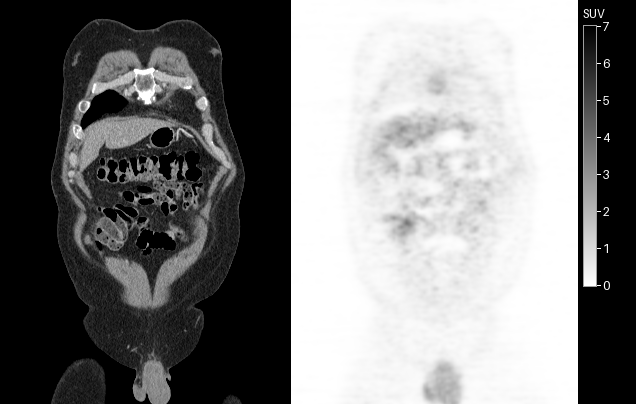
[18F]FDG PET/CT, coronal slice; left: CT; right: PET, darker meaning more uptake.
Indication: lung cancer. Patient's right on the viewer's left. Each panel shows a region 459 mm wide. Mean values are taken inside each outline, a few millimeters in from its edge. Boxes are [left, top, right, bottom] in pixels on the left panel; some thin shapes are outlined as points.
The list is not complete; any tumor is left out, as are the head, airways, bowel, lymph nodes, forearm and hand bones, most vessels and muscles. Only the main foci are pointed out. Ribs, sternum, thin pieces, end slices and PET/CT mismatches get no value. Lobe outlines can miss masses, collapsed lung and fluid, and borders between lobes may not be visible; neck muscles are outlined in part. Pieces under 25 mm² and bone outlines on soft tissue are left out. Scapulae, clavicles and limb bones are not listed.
The plane lies in the front part of the trunk.
| Structure | Location | Uptake |
|---|---|---|
| liver | [79, 118, 169, 169] | SUVmean 1.9 |
| right middle lobe | [82, 92, 125, 127] | SUVmean 0.3 |
| stomach | [149, 127, 174, 147] | SUVmean 0.3 |
| sternum | [134, 67, 155, 100] | - |
| right ribs | [92, 83, 95, 91] and [79, 101, 88, 108] and [74, 125, 80, 136] | - |